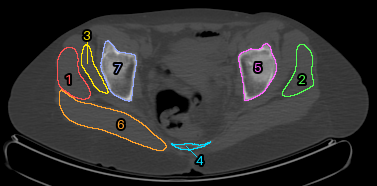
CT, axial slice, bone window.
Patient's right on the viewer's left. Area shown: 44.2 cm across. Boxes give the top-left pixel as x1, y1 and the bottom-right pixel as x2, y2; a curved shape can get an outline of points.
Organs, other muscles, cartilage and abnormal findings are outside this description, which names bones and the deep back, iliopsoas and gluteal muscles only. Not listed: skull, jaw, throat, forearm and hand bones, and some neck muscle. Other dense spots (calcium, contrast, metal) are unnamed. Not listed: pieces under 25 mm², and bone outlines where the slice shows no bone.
The slice passes through the pelvis.
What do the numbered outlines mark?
1: right gluteus medius
2: left gluteus medius
3: right gluteus minimus
4: coccyx or lowest sacrum
5: left ilium and acetabulum
6: right gluteus maximus
7: right ilium and acetabulum
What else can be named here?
Left gluteus maximus: outline 313,86 316,91 315,99 303,114 262,129 234,145 217,145 216,142 222,134 243,116 258,108 291,98
Left gluteus minimus: x1=270 y1=41 x2=293 y2=91
Left iliopsoas: x1=240 y1=23 x2=277 y2=48
Right iliopsoas: x1=98 y1=26 x2=137 y2=52